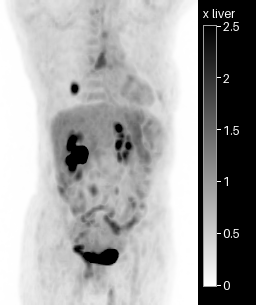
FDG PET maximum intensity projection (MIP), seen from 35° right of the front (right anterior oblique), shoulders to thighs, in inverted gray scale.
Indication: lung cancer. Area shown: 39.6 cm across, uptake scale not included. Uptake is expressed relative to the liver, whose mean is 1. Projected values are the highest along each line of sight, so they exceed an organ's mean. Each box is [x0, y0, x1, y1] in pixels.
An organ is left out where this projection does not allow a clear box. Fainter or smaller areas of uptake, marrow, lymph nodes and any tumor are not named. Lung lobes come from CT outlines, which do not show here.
| Structure | Location | Uptake |
|---|---|---|
| heart | [96, 64, 156, 110] | peak uptake 1.2 times the liver's mean |
| left kidney | [108, 117, 142, 168] | peak above 2.5 times the liver's mean, the top of the scale |
| right kidney | [54, 124, 88, 178] | peak above 2.5 times the liver's mean, the top of the scale |
| urinary bladder | [80, 247, 119, 265] | peak above 2.5 times the liver's mean, the top of the scale |
A focus of increased uptake lies in the right lung field, in or next to the right lower lobe, at [69, 82, 80, 94]; peak above 2.5 times the liver's mean, the top of the scale. Focal uptake in the chest, near the midline, at [94, 52, 106, 70]: peak uptake 1.8 times the liver's mean.
Further areas of uptake project over the abdomen or pelvis at [73, 244, 91, 263]; peak above 2.5 times the liver's mean, the top of the scale.